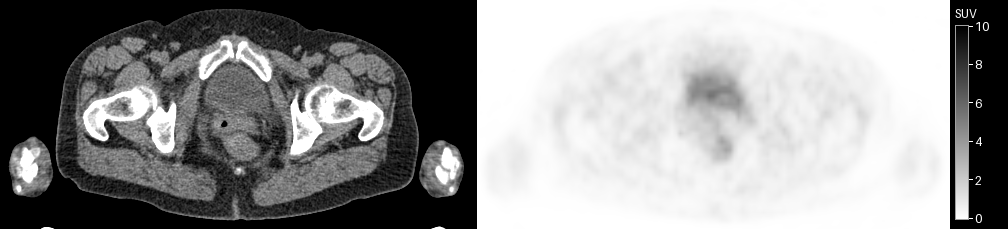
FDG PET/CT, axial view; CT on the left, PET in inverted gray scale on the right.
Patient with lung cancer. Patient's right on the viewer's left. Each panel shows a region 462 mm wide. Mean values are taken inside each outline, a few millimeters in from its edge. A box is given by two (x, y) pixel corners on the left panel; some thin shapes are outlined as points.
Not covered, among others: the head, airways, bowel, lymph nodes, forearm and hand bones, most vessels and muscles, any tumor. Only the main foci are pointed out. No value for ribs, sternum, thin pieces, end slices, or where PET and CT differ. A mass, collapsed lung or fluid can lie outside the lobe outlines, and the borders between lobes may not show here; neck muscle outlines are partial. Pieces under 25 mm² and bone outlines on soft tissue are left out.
Pelvis.
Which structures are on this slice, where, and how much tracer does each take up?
Structures:
- Urinary bladder: (205, 62)-(267, 111); peak SUV 5.5 in this picture
- Left femoral artery: (315, 55)-(322, 63)
- Right femoral artery: (150, 52)-(159, 58)
- Left femoral vein: (304, 58)-(312, 66)
- Right femoral vein: (160, 55)-(165, 60)
- Left gluteus maximus: (257, 141)-(385, 205); SUVmean 0.6
- Right gluteus maximus: (80, 142)-(212, 198); SUVmean 0.6
- Left iliopsoas: (324, 64)-(354, 91); SUVmean 0.8
- Right iliopsoas: (120, 61)-(148, 81); SUVmean 1.1
- Left acetabulum and ischium: (290, 98)-(322, 154); SUVmean 1.1
- Left pubic bone: (237, 42)-(271, 80); SUVmean 1.3
- Right acetabulum and ischium: (147, 104)-(176, 152); SUVmean 1.0
- Right pubic bone: (198, 41)-(232, 78); SUVmean 1.3
- Left femur: (305, 84)-(383, 139); SUVmean 0.7
- Right femur: (83, 85)-(158, 139); SUVmean 0.7
Increased uptake in or close to the urinary bladder lies at (214, 77)-(262, 105); peak SUV 5.5 in this picture.